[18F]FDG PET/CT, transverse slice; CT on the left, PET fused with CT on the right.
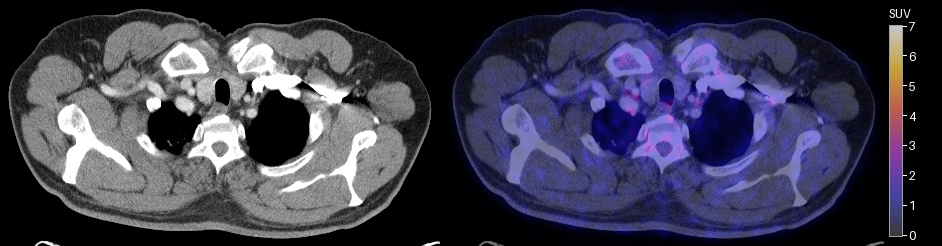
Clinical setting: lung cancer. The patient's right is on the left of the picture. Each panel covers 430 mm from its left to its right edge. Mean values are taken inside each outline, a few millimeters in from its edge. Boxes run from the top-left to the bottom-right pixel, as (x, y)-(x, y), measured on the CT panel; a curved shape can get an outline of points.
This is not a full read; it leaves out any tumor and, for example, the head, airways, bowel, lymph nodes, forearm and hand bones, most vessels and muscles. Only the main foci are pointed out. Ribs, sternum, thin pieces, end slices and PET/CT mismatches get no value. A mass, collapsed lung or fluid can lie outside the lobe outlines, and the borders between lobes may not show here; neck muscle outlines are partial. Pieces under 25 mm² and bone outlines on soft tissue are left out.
Lower neck and top of the chest.
| Structure | Location | Uptake |
|---|---|---|
| left upper lobe | (246, 92)-(308, 164) | SUVmean 0.7 |
| right upper lobe | (149, 103)-(199, 153) | - |
| left thyroid lobe | (221, 73)-(245, 100) | SUVmean 1.5 |
| right thyroid lobe | (197, 74)-(220, 101) | SUVmean 1.2 |
| left deep back muscles | (223, 162)-(254, 193) | SUVmean 0.9 |
| right deep back muscles | (178, 159)-(213, 188) | SUVmean 0.8 |
| left clavicle | (237, 44)-(274, 73) | SUVmean 1.5 |
| right clavicle | (162, 44)-(207, 75) | SUVmean 1.7 |
| left scapula | outline (366, 130) (373, 131) (376, 139) (356, 157) (352, 188) (360, 199) (358, 204) (349, 203) (351, 194) (346, 180) (340, 175) (319, 178) (296, 190) (281, 191) (342, 166) (354, 136) | SUVmean 1.2 |
| right scapula | outline (69, 105) (76, 105) (83, 112) (96, 138) (121, 154) (130, 165) (130, 171) (112, 158) (91, 150) (82, 159) (75, 182) (64, 179) (67, 154) (76, 139) (60, 128) (58, 117) | SUVmean 0.9 |
| sternum | (229, 38)-(252, 62) | - |
| vertebrae (parts of two levels) | (203, 115)-(228, 127) and outline (234, 128) (237, 145) (245, 154) (240, 158) (230, 159) (217, 171) (214, 162) (205, 154) (187, 158) (190, 149) (204, 141) (206, 132) (214, 134) | SUVmean 1.9 |
| right ribs | (147, 99)-(160, 110) and (195, 127)-(202, 138) and (138, 135)-(157, 153) | - |
| left ribs | (277, 69)-(295, 96) and (309, 114)-(322, 141) and outline (309, 152) (313, 153) (296, 170) (276, 176) (261, 172) (261, 169) (267, 166) (274, 168) (296, 162) | - |